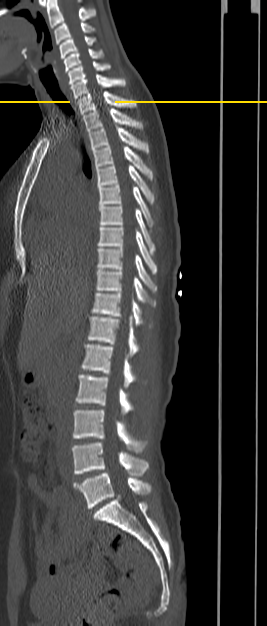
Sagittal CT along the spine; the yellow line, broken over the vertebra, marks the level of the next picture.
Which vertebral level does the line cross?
The line runs through the body of T1.
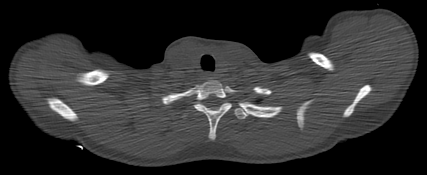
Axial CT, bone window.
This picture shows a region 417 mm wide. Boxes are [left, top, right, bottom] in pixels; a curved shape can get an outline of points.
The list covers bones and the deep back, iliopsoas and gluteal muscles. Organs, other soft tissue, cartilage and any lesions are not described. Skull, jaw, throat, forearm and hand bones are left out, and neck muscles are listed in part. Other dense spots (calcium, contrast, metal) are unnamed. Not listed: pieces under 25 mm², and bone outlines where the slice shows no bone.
T1 at outline 195,104 201,104 210,110 217,110 222,104 230,104 229,109 218,119 214,139 208,137 210,121 207,115 196,109 and [198, 81, 224, 98]. The part of T2 is at [235, 109, 246, 118]. Left rib 1 at [253, 87, 270, 94]. Left rib 2: [238, 101, 281, 117]. The right rib 1 is at [162, 88, 194, 103]. Left clavicle: [308, 52, 338, 70]. Right clavicle: [66, 70, 109, 89]. The left humerus is at [372, 41, 388, 60]. The left scapula is at outline 366,84 372,86 371,90 356,104 348,116 343,117 345,109 352,101 357,90 and [339, 63, 364, 71] and [298, 106, 306, 126] and [368, 45, 377, 60]. Right scapula: [46, 95, 77, 121] and [45, 68, 64, 85]. The left paraspinal muscles are at [219, 115, 244, 139]. Right paraspinal muscles: [179, 113, 207, 137].